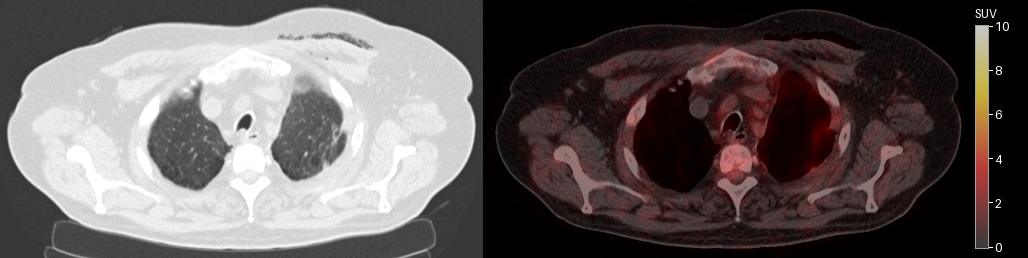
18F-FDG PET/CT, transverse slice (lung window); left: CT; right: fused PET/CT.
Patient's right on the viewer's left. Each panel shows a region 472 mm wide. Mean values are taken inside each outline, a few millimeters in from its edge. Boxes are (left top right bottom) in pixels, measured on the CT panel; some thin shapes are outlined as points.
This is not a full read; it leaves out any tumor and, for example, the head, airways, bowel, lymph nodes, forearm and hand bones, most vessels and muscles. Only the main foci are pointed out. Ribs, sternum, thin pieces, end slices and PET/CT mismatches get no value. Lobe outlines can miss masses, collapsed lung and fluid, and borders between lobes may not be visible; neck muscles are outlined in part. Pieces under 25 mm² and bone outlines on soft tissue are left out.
Thoracic level.
| Structure | Location | Uptake |
|---|---|---|
| left upper lobe | (271 84 345 180) | SUVmean 0.6 |
| right upper lobe | (148 84 230 189) | SUVmean 0.3 |
| left deep back muscles | (256 189 290 218) | SUVmean 0.5 |
| right deep back muscles | (209 192 244 220) | SUVmean 0.5 |
| left scapula | outline 398,145 412,146 414,152 398,161 387,183 386,199 390,207 387,211 379,209 380,194 375,189 342,191 325,201 323,199 324,195 339,190 345,183 375,183 382,179 391,168 394,149 | SUVmean 1.0 |
| right scapula | outline 76,145 87,150 96,171 104,178 133,184 147,193 134,187 109,187 101,194 104,211 97,212 96,198 84,167 66,154 | SUVmean 0.9 |
| sternum | (216 48 274 80) | - |
| vertebra | (233 146 264 172) and outline 260,178 267,178 270,182 256,193 249,214 245,196 239,189 231,186 231,181 239,179 246,186 252,186 | SUVmean 2.0 |
| right ribs | (140 98 158 125) and (137 149 153 178) | - |
| left ribs | (331 79 352 106) and (351 124 362 155) | - |